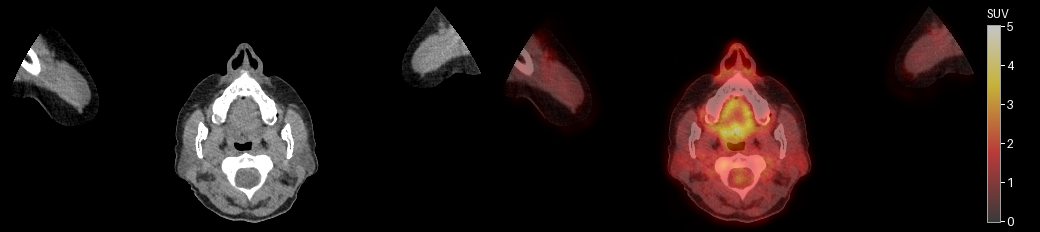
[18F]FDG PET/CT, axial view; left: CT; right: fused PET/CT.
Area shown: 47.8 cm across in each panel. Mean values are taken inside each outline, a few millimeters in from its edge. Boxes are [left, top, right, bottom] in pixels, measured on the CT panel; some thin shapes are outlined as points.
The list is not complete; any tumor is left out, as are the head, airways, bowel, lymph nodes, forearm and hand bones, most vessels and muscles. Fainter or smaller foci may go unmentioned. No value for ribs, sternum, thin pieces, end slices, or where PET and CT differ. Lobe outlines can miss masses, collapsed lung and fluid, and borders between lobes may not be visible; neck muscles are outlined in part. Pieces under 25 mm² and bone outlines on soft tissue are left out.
Level of the upper cervical spine.
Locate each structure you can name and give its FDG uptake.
| Structure | Location | Uptake |
|---|---|---|
| right humerus | [22, 51, 39, 74] | SUVmean about 0.7 |
| cervical vertebra | [222, 155, 270, 182] and [244, 188, 256, 196] | SUVmean about 2.0 |
A focus of increased uptake lies at the level of the upper neck, near the midline, in front of the spine, at [227, 120, 258, 137]; peak SUV 4.3 in this picture.